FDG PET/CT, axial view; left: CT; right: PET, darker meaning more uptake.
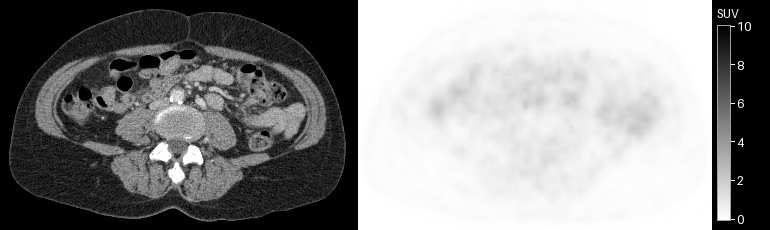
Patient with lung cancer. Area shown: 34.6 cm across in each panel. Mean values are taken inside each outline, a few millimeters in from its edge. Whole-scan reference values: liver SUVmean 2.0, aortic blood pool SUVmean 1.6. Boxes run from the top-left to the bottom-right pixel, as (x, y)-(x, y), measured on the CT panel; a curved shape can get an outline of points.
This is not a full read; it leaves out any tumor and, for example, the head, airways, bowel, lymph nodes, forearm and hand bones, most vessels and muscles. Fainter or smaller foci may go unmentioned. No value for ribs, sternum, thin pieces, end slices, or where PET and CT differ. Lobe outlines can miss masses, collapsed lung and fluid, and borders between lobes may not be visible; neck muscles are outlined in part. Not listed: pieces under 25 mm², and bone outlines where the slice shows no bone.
Abdominal level.
[{"structure": "aorta", "location": "(169, 88)-(184, 101)"}, {"structure": "inferior vena cava", "location": "(151, 99)-(167, 107)"}, {"structure": "left deep back muscles", "location": "(185, 160)-(238, 200)", "uptake": "SUVmean 0.6"}, {"structure": "right deep back muscles", "location": "(114, 156)-(167, 195)", "uptake": "SUVmean 0.6"}, {"structure": "left psoas", "location": "(206, 113)-(233, 149)", "uptake": "SUVmean 0.7"}, {"structure": "right psoas", "location": "(117, 108)-(150, 141)", "uptake": "SUVmean 0.8"}, {"structure": "vertebrae (parts of two levels)", "location": "(157, 105)-(185, 123) and (149, 144)-(165, 158) and (188, 145)-(202, 163) and (154, 152)-(170, 161) and (183, 154)-(201, 164) and (168, 163)-(184, 182)"}]